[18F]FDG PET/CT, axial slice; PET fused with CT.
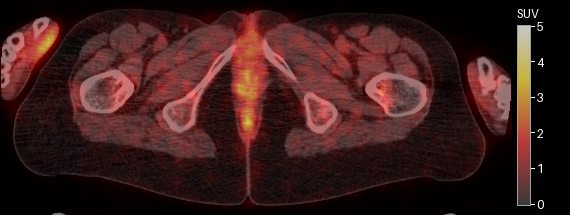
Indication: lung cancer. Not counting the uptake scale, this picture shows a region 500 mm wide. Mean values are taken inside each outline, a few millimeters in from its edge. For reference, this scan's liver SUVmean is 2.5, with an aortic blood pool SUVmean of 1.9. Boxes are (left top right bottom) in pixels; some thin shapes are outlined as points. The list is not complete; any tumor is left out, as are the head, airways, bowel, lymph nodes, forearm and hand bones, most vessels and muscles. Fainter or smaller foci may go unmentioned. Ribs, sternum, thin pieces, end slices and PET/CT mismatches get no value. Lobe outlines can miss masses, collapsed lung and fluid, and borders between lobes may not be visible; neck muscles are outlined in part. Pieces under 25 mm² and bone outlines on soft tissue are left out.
Pelvis.
On this slice:
- Left gluteus maximus: (288 120 408 156); SUVmean 0.6
- Right gluteus maximus: (80 115 213 156); SUVmean 0.6
- Left iliopsoas: (360 57 382 73); SUVmean 0.9
- Right iliopsoas: (123 57 139 74)
- Left ischium: (303 92 336 133); SUVmean 1.2
- Left inferior pubic (ischiopubic) ramus: outline 261,40 267,41 271,50 285,61 297,82 292,82 284,76 261,53 258,45; SUVmean 1.1
- Right inferior pubic (ischiopubic) ramus and ischium: outline 234,43 236,50 200,94 193,125 183,131 171,128 163,116 164,106 193,91 214,61; SUVmean 1.0
- Left femur: (365 72 426 116); SUVmean 0.9
- Right femur: (80 70 133 112); SUVmean 0.9